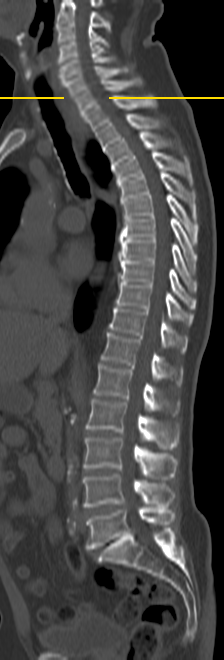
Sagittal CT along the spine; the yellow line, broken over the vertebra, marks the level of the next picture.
The line crosses the C7 vertebral body.
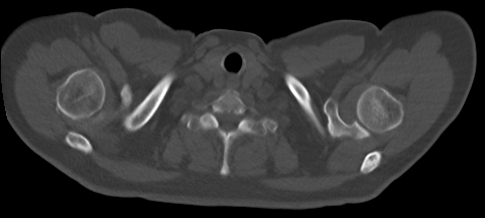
Axial CT, bone window.
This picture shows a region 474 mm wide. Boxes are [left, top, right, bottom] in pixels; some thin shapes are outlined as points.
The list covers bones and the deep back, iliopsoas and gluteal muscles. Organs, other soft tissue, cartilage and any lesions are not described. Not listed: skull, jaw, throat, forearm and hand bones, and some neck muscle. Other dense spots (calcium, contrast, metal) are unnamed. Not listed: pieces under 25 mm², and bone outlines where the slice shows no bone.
| Structure | Location |
|---|---|
| C7 vertebra | [194, 93, 245, 113] |
| part of T1 | outline 243,119 255,122 262,120 267,133 238,133 228,146 225,160 228,173 221,173 224,143 220,131 236,133 240,130 238,123 and [188, 114, 217, 130] |
| left 1st rib | [264, 118, 277, 132] |
| right 1st rib | [182, 115, 187, 120] |
| left clavicle | outline 285,72 294,75 305,88 319,126 288,87 284,79 |
| right clavicle | outline 171,70 175,75 152,115 140,127 126,128 123,125 126,118 |
| left humerus | [356, 86, 403, 133] |
| right humerus | [56, 68, 105, 120] |
| left scapula | [324, 103, 373, 140] and [360, 151, 380, 173] |
| right scapula | outline 125,85 132,94 132,102 131,112 123,122 114,119 93,123 89,119 101,109 114,112 120,108 121,90 and [66, 132, 91, 153] |
| left deep back muscles | [232, 137, 265, 172] |
| right deep back muscles | [188, 133, 217, 165] |